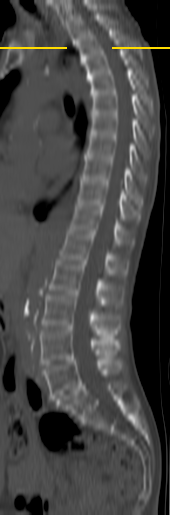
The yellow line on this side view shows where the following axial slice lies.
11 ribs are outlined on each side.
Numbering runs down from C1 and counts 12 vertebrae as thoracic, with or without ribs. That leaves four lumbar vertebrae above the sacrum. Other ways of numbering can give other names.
The line runs through the body of T3.
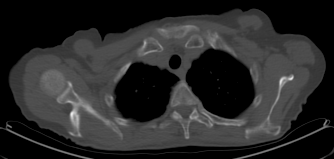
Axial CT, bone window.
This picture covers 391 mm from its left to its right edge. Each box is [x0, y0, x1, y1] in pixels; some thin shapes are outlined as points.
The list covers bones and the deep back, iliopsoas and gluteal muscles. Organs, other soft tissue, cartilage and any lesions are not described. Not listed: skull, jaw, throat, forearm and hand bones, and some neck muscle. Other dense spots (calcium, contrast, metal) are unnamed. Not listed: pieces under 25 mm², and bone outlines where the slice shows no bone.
| Structure | Location |
|---|---|
| T3 vertebra | [171, 83, 197, 106] and [176, 119, 190, 138] |
| part of T4 | [189, 109, 212, 126] and [172, 112, 181, 118] and [160, 121, 167, 127] |
| left 1st rib | [210, 34, 234, 55] |
| left 2nd rib | [250, 68, 257, 83] |
| left 3rd rib | [253, 95, 260, 106] |
| left 4th rib | outline 198,104 205,111 218,118 244,120 244,122 240,125 213,123 200,112 |
| right 1st rib | [115, 63, 129, 81] |
| right 2nd rib | [106, 95, 113, 106] |
| right 3rd rib | [115, 118, 127, 125] |
| sternum | [157, 25, 198, 38] |
| left clavicle | [185, 33, 204, 47] |
| right clavicle | [135, 37, 162, 55] |
| right humerus | [40, 69, 68, 98] |
| left scapula | outline 290,74 293,77 281,88 270,116 271,121 279,126 278,132 259,130 246,135 246,129 259,125 268,114 277,95 279,78 |
| right scapula | outline 69,82 76,93 91,100 91,107 98,114 117,127 120,135 101,119 84,111 80,115 80,135 70,133 69,115 72,107 69,103 60,103 56,99 |
| left deep back muscles | [190, 122, 210, 136] |
| right deep back muscles | [158, 122, 181, 136] |